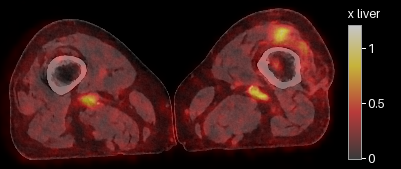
[18F]FDG PET/CT, axial slice; PET fused with CT.
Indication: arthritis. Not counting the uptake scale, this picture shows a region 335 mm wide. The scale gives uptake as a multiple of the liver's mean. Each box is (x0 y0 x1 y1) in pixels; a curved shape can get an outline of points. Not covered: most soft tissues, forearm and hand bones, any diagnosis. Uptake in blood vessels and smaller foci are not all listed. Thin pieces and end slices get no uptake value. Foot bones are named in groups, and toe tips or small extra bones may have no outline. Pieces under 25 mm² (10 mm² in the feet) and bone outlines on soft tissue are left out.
Thighs.
Left femur (258 46 300 88): mean uptake 0.2 times the liver's. Right femur, (46 55 87 94), mean uptake 0.1 times the liver's.